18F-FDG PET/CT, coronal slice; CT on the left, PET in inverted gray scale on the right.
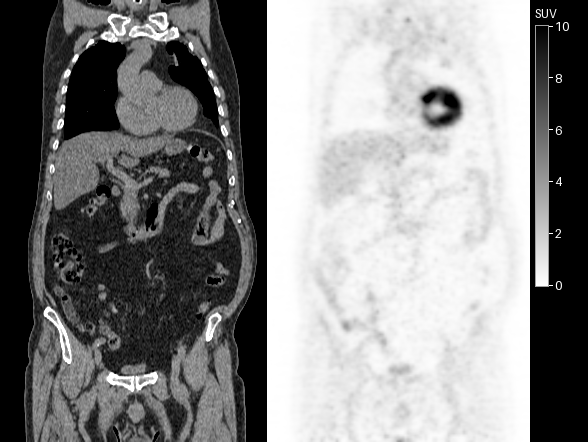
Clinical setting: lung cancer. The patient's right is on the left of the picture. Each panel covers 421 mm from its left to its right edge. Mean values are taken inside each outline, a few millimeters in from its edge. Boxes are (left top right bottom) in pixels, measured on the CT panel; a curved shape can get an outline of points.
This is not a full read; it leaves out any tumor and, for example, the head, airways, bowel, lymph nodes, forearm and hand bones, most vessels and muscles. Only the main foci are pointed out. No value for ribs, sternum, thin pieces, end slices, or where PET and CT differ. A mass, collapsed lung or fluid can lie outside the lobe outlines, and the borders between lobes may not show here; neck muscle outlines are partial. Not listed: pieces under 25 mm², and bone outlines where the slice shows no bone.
The plane lies in the middle of the trunk.
| Structure | Location | Uptake |
|---|---|---|
| urinary bladder | (121 363 145 374) | peak SUV 3.0 in this picture |
| liver | (52 131 170 209) | SUVmean 1.8 |
| right lower lobe | (101 129 109 130) | - |
| right middle lobe | (64 92 117 138) | SUVmean 0.3 |
| left upper lobe | outline 171,41 181,43 192,56 199,60 206,75 206,81 210,84 213,92 217,124 210,117 204,115 200,99 185,85 171,78 168,67 175,66 177,63 175,54 168,53 165,48 167,43 | SUVmean 0.6 |
| right upper lobe | (67 41 124 93) | SUVmean 0.3 |
| pancreas | (120 185 138 222) and (144 167 169 177) | SUVmean 1.6 |
| stomach | (164 139 185 154) | SUVmean 1.7 |
| myocardium | outline 165,86 186,88 197,101 197,115 194,123 184,130 167,132 162,128 158,128 151,119 150,112 154,112 165,124 181,125 188,121 192,113 192,105 188,97 180,91 172,91 160,100 156,96 160,88 | SUVmean 5.3 |
| right atrium | (115 96 150 134) | SUVmean 1.2 |
| left ventricle | (150 92 191 124) | SUVmean 6.9 |
| right ventricle | (148 116 156 130) | - |
| aorta | (118 47 152 106) | SUVmean 1.4 |
| left external iliac artery | (178 343 184 359) | - |
| left femoral artery | (181 386 185 390) | - |
| right external iliac artery | (94 337 105 345) | - |
| left external iliac or femoral vein | (170 354 180 390) | SUVmean 1.1 |
| right external iliac vein | (94 348 101 364) | - |
| portal and splenic vein | outline 109,157 112,157 114,167 125,172 137,184 141,184 148,176 152,176 152,181 141,184 138,188 127,186 106,169 105,162 99,162 105,161 | SUVmean 1.2 |
| main pulmonary artery | (140 71 159 89) | SUVmean 1.3 |
| right gluteus medius | (40 331 47 349) | - |
| left gluteus minimus | (214 330 217 336) | - |
| right gluteus minimus | (47 320 58 366) | SUVmean 0.8 |
| left iliopsoas | (182 324 206 390) | SUVmean 1.0 |
| right iliopsoas | (61 330 92 398) | SUVmean 1.0 |
| left pubic bone | (135 371 157 390) | SUVmean 1.5 |
| left ilium | (206 311 221 340) | SUVmean 1.5 |
| right ilium | outline 47,305 55,311 67,335 70,346 70,362 66,362 63,359 57,326 43,314 | SUVmean 1.4 |
| right pubic bone | (104 371 133 390) | SUVmean 1.5 |
| left clavicle | (149 13 167 29) | SUVmean 1.6 |
| right clavicle | (107 13 129 35) | SUVmean 1.5 |
| sternum | (128 24 159 40) | - |
| right ribs | (101 32 108 38) and (85 39 92 48) and (71 54 77 61) and (64 69 69 78) and (61 86 66 93) and (60 105 64 111) and (57 118 62 128) and (52 139 58 147) and (50 163 53 171) and (47 191 50 198) | - |
| left ribs | (171 28 178 36) and (189 43 192 50) and (201 58 206 65) and (207 69 213 78) and (214 86 219 96) and (218 105 223 115) and (221 125 227 136) and (228 150 230 158) and (229 174 233 184) and (228 200 233 207) | - |
There is a focus of increased uptake in the lower neck or upper chest, near the midline (peak SUV 3.6 in this picture), at (139 17 142 21).